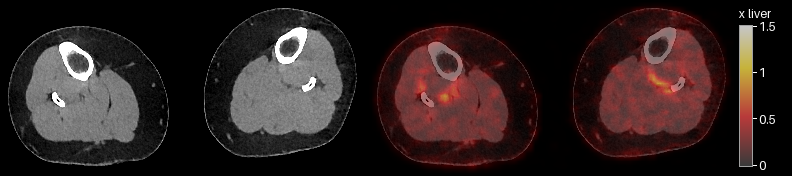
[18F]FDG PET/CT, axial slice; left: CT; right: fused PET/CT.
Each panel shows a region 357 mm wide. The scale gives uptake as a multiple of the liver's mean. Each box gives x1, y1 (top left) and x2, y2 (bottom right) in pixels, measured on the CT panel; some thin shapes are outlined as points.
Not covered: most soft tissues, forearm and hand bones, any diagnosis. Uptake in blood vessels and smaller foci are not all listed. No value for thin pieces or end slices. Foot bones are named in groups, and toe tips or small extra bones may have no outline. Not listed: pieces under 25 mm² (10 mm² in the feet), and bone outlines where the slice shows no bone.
Lower legs.
On this slice:
- Left fibula: x1=302 y1=76 x2=315 y2=90
- Right fibula: x1=52 y1=91 x2=65 y2=107
- Left tibia: x1=275 y1=26 x2=307 y2=64; mean uptake 0.1 times the liver's
- Right tibia: x1=58 y1=40 x2=92 y2=81; mean uptake 0.1 times the liver's